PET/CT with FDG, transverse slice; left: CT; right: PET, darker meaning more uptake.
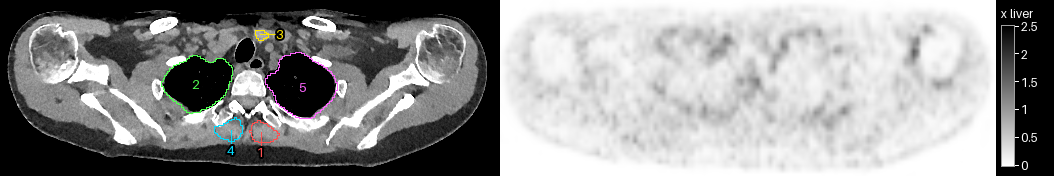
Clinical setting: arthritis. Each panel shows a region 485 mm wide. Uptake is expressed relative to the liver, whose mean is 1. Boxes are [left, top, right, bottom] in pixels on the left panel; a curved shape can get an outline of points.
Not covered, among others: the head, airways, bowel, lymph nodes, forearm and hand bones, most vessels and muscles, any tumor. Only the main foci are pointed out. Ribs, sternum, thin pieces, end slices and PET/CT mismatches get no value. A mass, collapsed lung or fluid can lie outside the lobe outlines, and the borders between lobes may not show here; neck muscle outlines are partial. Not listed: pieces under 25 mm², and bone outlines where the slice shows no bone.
The slice passes through the thoracic inlet.
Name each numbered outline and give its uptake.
1: left deep back muscles, mean uptake 0.3 times the liver's
2: right upper lobe, mean uptake 0.3 times the liver's
3: left thyroid lobe
4: right deep back muscles, mean uptake 0.3 times the liver's
5: left upper lobe, mean uptake 0.2 times the liver's
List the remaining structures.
Left clavicle: [296, 15, 334, 31]
Right clavicle: [152, 16, 185, 32]; mean uptake 0.2 times the liver's
Left humerus: [416, 24, 466, 83]; mean uptake 0.1 times the liver's
Right humerus: [29, 24, 77, 83]; mean uptake 0.1 times the liver's
Left scapula: outline 410,64 417,65 430,83 410,88 412,103 394,113 378,128 374,143 356,149 356,134 344,132 328,144 342,122 360,121 391,89 393,79; mean uptake 0.4 times the liver's
Right scapula: outline 81,61 105,68 106,86 142,111 150,125 160,128 165,141 155,133 143,132 139,144 121,143 115,122 81,100 90,85 86,81 67,83 67,78; mean uptake 0.4 times the liver's
Vertebrae (parts of two levels): [232, 71, 266, 95] and [215, 99, 244, 126] and [247, 99, 280, 127]; mean uptake 0.8 times the liver's
Right ribs: [167, 57, 185, 65] and [152, 80, 163, 99] and [186, 103, 220, 122]
Left ribs: [312, 57, 330, 65] and [335, 80, 345, 96] and outline 268,98 294,116 309,119 327,117 327,121 313,129 295,127 279,117